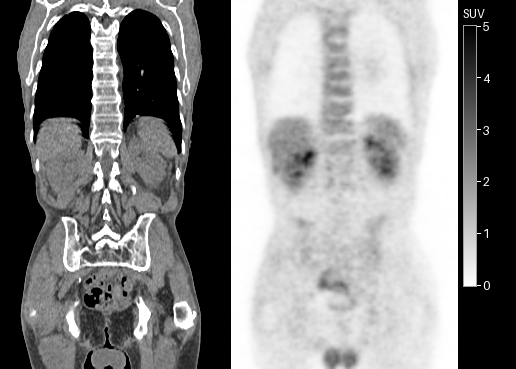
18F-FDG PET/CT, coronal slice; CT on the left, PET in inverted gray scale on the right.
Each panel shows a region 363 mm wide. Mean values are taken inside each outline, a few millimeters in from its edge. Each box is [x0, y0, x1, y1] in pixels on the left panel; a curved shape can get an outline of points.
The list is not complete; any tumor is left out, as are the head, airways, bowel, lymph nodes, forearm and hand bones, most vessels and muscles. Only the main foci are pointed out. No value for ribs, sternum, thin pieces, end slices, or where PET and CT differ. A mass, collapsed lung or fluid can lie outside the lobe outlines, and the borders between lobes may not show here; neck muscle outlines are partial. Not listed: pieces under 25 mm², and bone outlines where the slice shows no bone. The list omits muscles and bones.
The plane lies in the back part of the trunk.
The left kidney is at [130, 140, 166, 181], mean SUV 2.6. Right kidney, [48, 154, 76, 188], mean SUV 2.8. Liver, [36, 120, 81, 160], mean SUV 2.1. The lower lobe of the left lung is at [118, 9, 180, 149], mean SUV 0.4. Lower lobe of the right lung, [33, 11, 91, 138], mean SUV 0.3. The spleen is at [137, 116, 175, 156], mean SUV 2.0. Aorta: [120, 67, 123, 80].
Increased uptake in or close to the right kidney lies at [71, 152, 80, 162]; SUV up to 4.7 here.